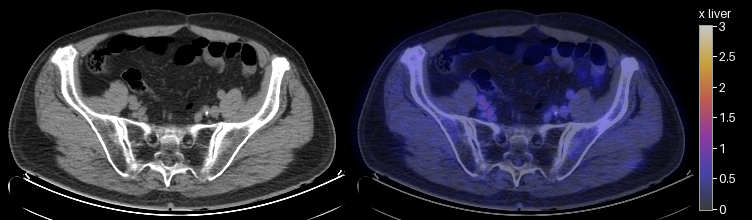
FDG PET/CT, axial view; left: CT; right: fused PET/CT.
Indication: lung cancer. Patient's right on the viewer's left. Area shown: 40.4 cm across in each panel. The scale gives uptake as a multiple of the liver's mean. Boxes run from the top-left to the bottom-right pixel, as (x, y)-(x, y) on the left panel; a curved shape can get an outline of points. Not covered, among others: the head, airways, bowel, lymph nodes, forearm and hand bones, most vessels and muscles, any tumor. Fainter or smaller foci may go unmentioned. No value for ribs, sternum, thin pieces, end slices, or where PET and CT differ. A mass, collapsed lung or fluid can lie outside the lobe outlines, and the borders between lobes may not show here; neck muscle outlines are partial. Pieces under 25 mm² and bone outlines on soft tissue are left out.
Pelvic level.
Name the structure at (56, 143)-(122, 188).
Right gluteus maximus, mean uptake 0.3 times the liver's.
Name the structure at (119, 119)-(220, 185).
Sacrum, mean uptake 0.2 times the liver's.
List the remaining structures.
Left gluteus minimus: outline (285, 73) (288, 73) (292, 80) (286, 110) (275, 123) (261, 129) (277, 110) (280, 84); mean uptake 0.3 times the liver's
Left iliac artery: (217, 90)-(223, 97)
Left ilium: outline (277, 58) (284, 58) (288, 69) (281, 77) (274, 115) (247, 138) (218, 176) (208, 179) (208, 162) (214, 153) (215, 140) (222, 125) (242, 123) (258, 113) (267, 99) (272, 82) (272, 62); mean uptake 0.5 times the liver's
Right ilium: outline (70, 46) (75, 50) (72, 80) (78, 98) (93, 111) (119, 119) (122, 142) (129, 158) (127, 176) (122, 176) (115, 170) (89, 122) (63, 94) (60, 69) (52, 58) (59, 49); mean uptake 0.4 times the liver's
Right gluteus medius: (35, 87)-(97, 148); mean uptake 0.4 times the liver's
Right deep back muscles: (136, 170)-(160, 190); mean uptake 0.3 times the liver's
Left iliopsoas: (219, 67)-(271, 121); mean uptake 0.3 times the liver's
Right gluteus minimus: (51, 69)-(65, 103)
Right iliac artery: (129, 96)-(135, 101)
Left iliac vein: (209, 106)-(219, 116)
Left deep back muscles: (173, 175)-(196, 193); mean uptake 0.2 times the liver's
Right iliopsoas: (77, 83)-(128, 113); mean uptake 0.4 times the liver's
Left gluteus medius: outline (296, 84) (304, 90) (309, 103) (310, 128) (307, 137) (294, 145) (272, 147) (239, 157) (239, 152) (245, 145) (277, 125) (289, 113) (292, 89); mean uptake 0.3 times the liver's
Left gluteus maximus: (208, 153)-(290, 192); mean uptake 0.3 times the liver's
Right iliac vein: (129, 100)-(138, 110)